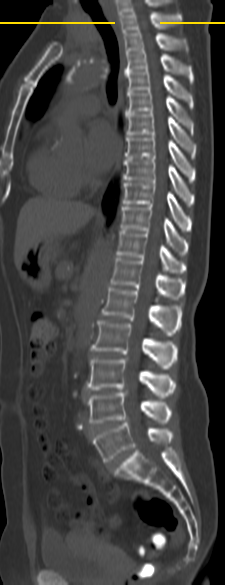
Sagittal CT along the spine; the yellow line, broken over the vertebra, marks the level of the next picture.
The line runs through the body of T1.
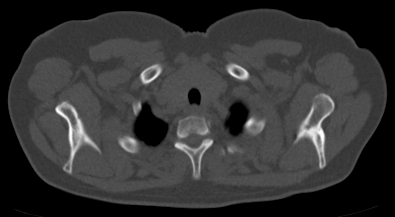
CT, axial slice, bone window.
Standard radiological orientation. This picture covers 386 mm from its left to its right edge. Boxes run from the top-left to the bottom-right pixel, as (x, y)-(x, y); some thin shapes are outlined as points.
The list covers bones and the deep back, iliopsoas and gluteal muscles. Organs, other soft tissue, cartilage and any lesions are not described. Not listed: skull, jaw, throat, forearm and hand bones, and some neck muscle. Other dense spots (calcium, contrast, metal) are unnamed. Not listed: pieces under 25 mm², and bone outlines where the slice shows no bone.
T1 vertebra: (176, 116)-(208, 138) and outline (206, 139) (211, 139) (212, 143) (200, 157) (200, 177) (195, 178) (189, 154) (176, 147) (175, 142) (197, 148). Left clavicle: (226, 63)-(249, 80). Right clavicle at (139, 63)-(163, 84). Left scapula: (297, 93)-(334, 168). Right scapula: outline (64, 100) (74, 106) (96, 146) (96, 149) (83, 147) (77, 152) (70, 173) (64, 170) (70, 152) (68, 125) (55, 111) (56, 105). The left deep back muscles are at (203, 151)-(229, 177). Right deep back muscles: (158, 151)-(189, 175). Right ribs: (132, 97)-(141, 115) and (119, 137)-(138, 152). Left ribs at (246, 117)-(265, 135) and (227, 144)-(237, 152).